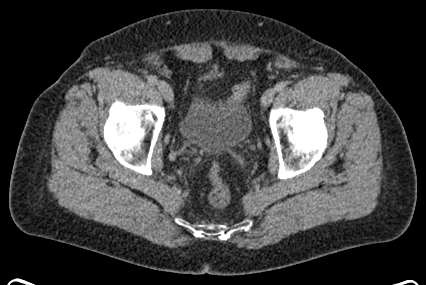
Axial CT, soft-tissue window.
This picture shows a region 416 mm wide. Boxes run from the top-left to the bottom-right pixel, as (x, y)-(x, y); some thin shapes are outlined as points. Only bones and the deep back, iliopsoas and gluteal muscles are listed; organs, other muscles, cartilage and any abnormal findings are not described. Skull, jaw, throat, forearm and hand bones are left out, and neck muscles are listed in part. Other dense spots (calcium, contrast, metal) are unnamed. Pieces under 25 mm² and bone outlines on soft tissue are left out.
Pelvis.
Left ilium and acetabulum at (269, 107)-(327, 178). Right ilium and acetabulum: (104, 101)-(163, 174). Sacrum at outline (177, 218) (188, 222) (189, 226) (225, 226) (233, 229) (248, 219) (251, 225) (248, 229) (235, 229) (223, 240) (217, 234) (197, 237) (190, 228) (177, 223). The left gluteus maximus is at (248, 173)-(377, 245). Right gluteus maximus: (51, 162)-(180, 245). The left gluteus medius is at (309, 110)-(376, 184). Right gluteus medius at (54, 107)-(94, 171). The left gluteus minimus is at outline (343, 109) (351, 113) (350, 132) (344, 148) (322, 171) (311, 174) (334, 140). Right gluteus minimus: outline (87, 107) (93, 110) (97, 129) (117, 163) (101, 157) (87, 135) (84, 128). Left iliopsoas: (277, 78)-(339, 106). Right iliopsoas: (97, 70)-(156, 101).